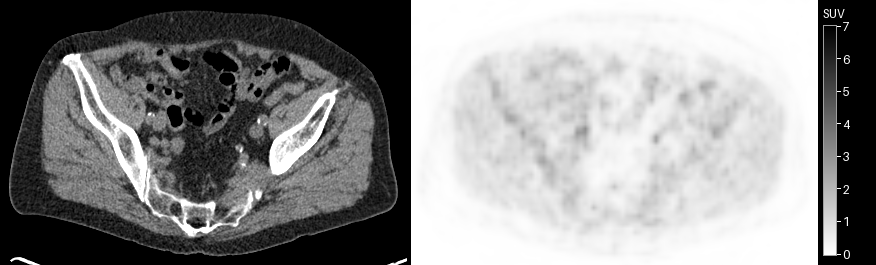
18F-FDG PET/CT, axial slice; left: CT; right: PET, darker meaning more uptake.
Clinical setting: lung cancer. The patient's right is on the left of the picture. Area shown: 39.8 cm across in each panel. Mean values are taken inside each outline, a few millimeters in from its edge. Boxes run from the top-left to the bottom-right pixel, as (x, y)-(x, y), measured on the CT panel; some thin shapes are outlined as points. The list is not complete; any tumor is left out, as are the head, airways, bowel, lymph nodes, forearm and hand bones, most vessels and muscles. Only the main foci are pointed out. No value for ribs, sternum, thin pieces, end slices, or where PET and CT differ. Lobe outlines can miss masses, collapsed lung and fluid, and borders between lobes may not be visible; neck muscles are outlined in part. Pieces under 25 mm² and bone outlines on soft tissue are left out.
Pelvic level.
[{"structure": "left external iliac artery", "location": "(257, 114)-(267, 124)"}, {"structure": "right external iliac artery", "location": "(146, 113)-(154, 123)"}, {"structure": "left external iliac vein", "location": "(249, 124)-(263, 138)"}, {"structure": "right iliac vein", "location": "(152, 113)-(165, 130)"}, {"structure": "left gluteus maximus", "location": "(241, 184)-(357, 232)", "uptake": "SUVmean 0.7"}, {"structure": "right gluteus maximus", "location": "(47, 161)-(153, 226)", "uptake": "SUVmean 0.8"}, {"structure": "left gluteus medius", "location": "(284, 105)-(370, 186)", "uptake": "SUVmean 0.9"}, {"structure": "right gluteus medius", "location": "(43, 84)-(119, 173)", "uptake": "SUVmean 0.9"}, {"structure": "left gluteus minimus", "location": "outline (341, 99) (350, 99) (354, 106) (345, 116) (339, 132) (324, 150) (311, 160) (300, 163) (301, 156) (325, 132) (335, 105)", "uptake": "SUVmean 0.8"}, {"structure": "right gluteus minimus", "location": "outline (63, 73) (70, 74) (80, 107) (108, 139) (110, 150) (104, 150) (72, 118) (61, 95)", "uptake": "SUVmean 0.9"}, {"structure": "left iliopsoas", "location": "outline (326, 81) (333, 82) (333, 87) (318, 96) (304, 116) (282, 132) (271, 130) (268, 119) (275, 107) (287, 104)", "uptake": "SUVmean 1.0"}, {"structure": "right iliopsoas", "location": "(91, 70)-(143, 126)", "uptake": "SUVmean 1.0"}, {"structure": "left ilium", "location": "outline (335, 90) (333, 104) (317, 140) (283, 172) (272, 172) (269, 156) (275, 139) (302, 121) (323, 94) and (255, 191)-(260, 197)", "uptake": "SUVmean 1.4"}, {"structure": "right ilium", "location": "outline (67, 54) (79, 54) (106, 109) (136, 134) (147, 161) (142, 193) (138, 193) (118, 161) (111, 139) (84, 112) (74, 71) (63, 61)", "uptake": "SUVmean 1.6"}, {"structure": "sacrum", "location": "outline (148, 170) (164, 193) (192, 204) (214, 202) (213, 217) (217, 221) (225, 218) (237, 205) (245, 204) (249, 193) (250, 207) (236, 226) (220, 224) (208, 232) (198, 230) (194, 235) (188, 235) (176, 221) (163, 215) (158, 217) (144, 200)", "uptake": "SUVmean 1.1"}]